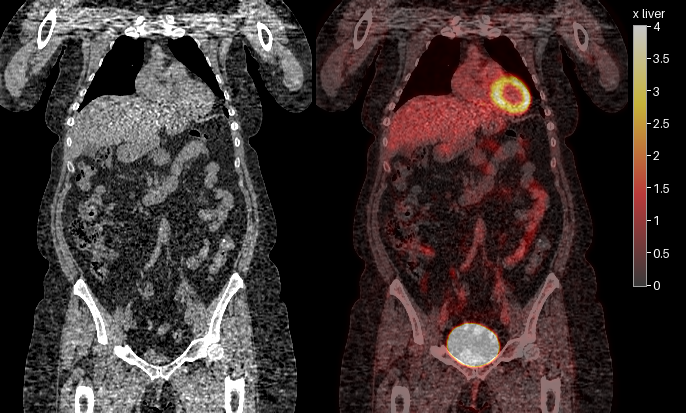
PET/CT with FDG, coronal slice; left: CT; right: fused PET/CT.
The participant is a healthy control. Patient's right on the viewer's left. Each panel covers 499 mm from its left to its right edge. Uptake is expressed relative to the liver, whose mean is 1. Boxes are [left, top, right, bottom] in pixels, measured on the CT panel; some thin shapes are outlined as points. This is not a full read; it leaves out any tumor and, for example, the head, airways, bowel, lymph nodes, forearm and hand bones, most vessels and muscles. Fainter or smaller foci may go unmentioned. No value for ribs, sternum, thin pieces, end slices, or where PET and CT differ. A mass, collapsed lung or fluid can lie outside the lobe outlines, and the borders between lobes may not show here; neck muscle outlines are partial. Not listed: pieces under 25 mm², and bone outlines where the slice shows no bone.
The plane lies in the front part of the trunk.
Urinary bladder, [144, 349, 168, 364], peak over 4 x liver, where the scale ends. The gallbladder is at [81, 145, 98, 157], mean uptake 0.5 times the liver's. Liver, [70, 97, 179, 159], mean uptake on this slice 1.0 times the whole liver's mean. Right lower lobe: [79, 98, 92, 109]. Right middle lobe [85, 70, 139, 99]: mean uptake 0.2 times the liver's. Left upper lobe outline 185,38 195,42 223,97 215,96 206,82 175,59 169,49 168,42 184,40 and [224, 108, 228, 116]: mean uptake 0.2 times the liver's. The right upper lobe is at [100, 38, 142, 71], mean uptake 0.2 times the liver's. Pancreas [147, 148, 169, 166]: mean uptake 0.6 times the liver's. The stomach is at [124, 136, 159, 159] and [166, 120, 189, 137], mean uptake 0.6 times the liver's. Myocardium, [172, 78, 213, 115], mean uptake 2.7 times the liver's. The right atrium is at [135, 64, 158, 97], mean uptake 0.8 times the liver's. Left ventricle [183, 83, 208, 110]: mean uptake 1.7 times the liver's. The right ventricle is at [148, 67, 189, 110], mean uptake 1.1 times the liver's. Aorta, [149, 47, 168, 82] and [158, 215, 167, 241], mean uptake 0.8 times the liver's. The left common iliac artery is at [165, 246, 174, 263]. The left iliac artery is at [186, 297, 190, 307]. Right iliac artery: outline 157,242 160,243 160,248 156,256 156,260 152,266 146,270 143,270 and [124, 302, 130, 315]. Left external iliac vein at [185, 308, 191, 324]. Right external iliac vein: [124, 312, 131, 330]. Pulmonary artery: [169, 62, 184, 68]. The left gluteus medius is at [233, 289, 249, 349], mean uptake 0.3 times the liver's. Right gluteus medius, [60, 303, 79, 358], mean uptake 0.3 times the liver's. Left gluteus minimus, [222, 302, 238, 350], mean uptake 0.3 times the liver's. The right gluteus minimus is at [80, 300, 93, 342], mean uptake 0.3 times the liver's. Left iliopsoas outline 227,281 223,295 217,307 213,310 206,329 203,333 194,333 190,315 190,303 196,300 202,306 207,306 and [218, 371, 223, 381]: mean uptake 0.4 times the liver's. The right iliopsoas is at [93, 296, 123, 343] and [94, 363, 103, 384], mean uptake 0.3 times the liver's. Left ilium, acetabulum and pubic bone outline 233,272 236,272 242,280 242,286 231,294 223,310 218,325 218,339 211,340 207,344 205,356 183,362 168,375 167,380 160,377 159,368 175,362 183,351 188,348 191,341 203,337 207,333 214,310 218,307: mean uptake 0.5 times the liver's. The right ilium is at outline 77,280 82,280 93,300 104,327 107,343 98,342 96,324 91,310 82,297 74,293 74,284, mean uptake 0.5 times the liver's. The right hip bone is at outline 118,344 122,347 126,344 141,362 154,366 157,369 157,377 151,380 150,376 139,367 136,367 135,364 129,364 117,356 110,346 114,347, mean uptake 0.5 times the liver's. Left clavicle: [165, 16, 173, 25]. Right clavicle: [136, 16, 143, 24]. Left femur [224, 371, 246, 412] and [207, 343, 223, 359]: mean uptake 0.3 times the liver's. The right femur is at [75, 385, 93, 412], mean uptake 0.2 times the liver's. Left humerus [257, 22, 271, 50]: mean uptake 0.3 times the liver's. The right humerus is at [37, 9, 55, 49], mean uptake 0.3 times the liver's. Sternum at [137, 21, 171, 34]. Right ribs: [124, 28, 129, 34] and [110, 41, 112, 47] and [98, 59, 102, 65] and [89, 73, 93, 80] and [80, 89, 85, 94] and [73, 103, 78, 109] and [68, 119, 73, 125] and [66, 138, 70, 145] and [68, 163, 73, 170]. Left ribs: [195, 40, 199, 46] and [206, 57, 210, 65] and [216, 75, 220, 81] and [224, 91, 228, 99] and [229, 108, 234, 115] and [232, 123, 237, 129] and [235, 138, 238, 145] and [235, 158, 238, 166].
On PET there is increased uptake at [130, 324, 182, 367], in or next to the urinary bladder (peak over 4 x liver, where the scale ends). The bladder's area of uptake on PET is larger than its outline on the CT.